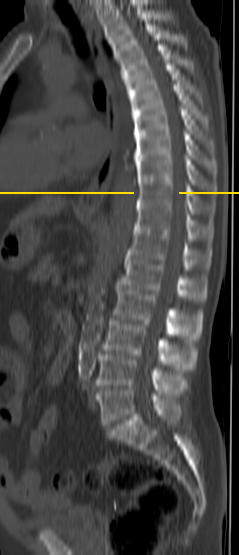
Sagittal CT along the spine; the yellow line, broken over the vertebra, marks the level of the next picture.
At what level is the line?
The line runs through the body of T10.
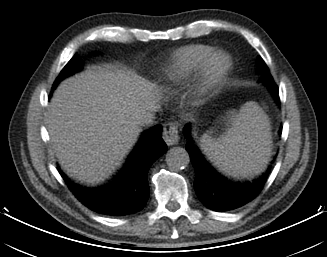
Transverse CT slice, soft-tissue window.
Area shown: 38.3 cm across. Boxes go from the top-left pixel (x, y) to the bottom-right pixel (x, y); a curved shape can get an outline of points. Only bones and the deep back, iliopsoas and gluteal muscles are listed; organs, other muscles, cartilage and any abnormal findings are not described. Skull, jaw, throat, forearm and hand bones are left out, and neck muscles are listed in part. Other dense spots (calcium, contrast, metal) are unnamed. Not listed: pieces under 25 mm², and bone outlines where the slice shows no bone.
Anatomy:
Part of T9: (172, 230) to (177, 237)
T10 vertebra: (148, 170) to (199, 223)
Left 6th rib: (253, 39) to (270, 64)
Left 7th rib: (279, 83) to (285, 102)
Left 8th rib: (282, 122) to (288, 139)
Left 9th rib: (267, 163) to (280, 187)
Left 10th rib: (209, 212) to (241, 221)
Right 6th rib: (57, 49) to (71, 70)
Right 7th rib: (41, 91) to (46, 105)
Right 8th rib: (41, 127) to (48, 141)
Right 9th rib: (50, 165) to (62, 184)
Right 10th rib: (92, 217) to (125, 225)
Sternum: (147, 32) to (170, 39)
Left deep back muscles: (178, 219) to (219, 235)
Right deep back muscles: (129, 220) to (169, 236)